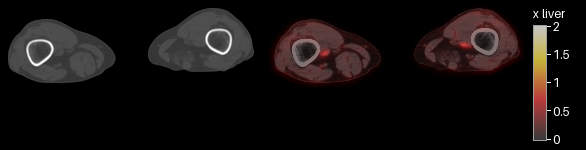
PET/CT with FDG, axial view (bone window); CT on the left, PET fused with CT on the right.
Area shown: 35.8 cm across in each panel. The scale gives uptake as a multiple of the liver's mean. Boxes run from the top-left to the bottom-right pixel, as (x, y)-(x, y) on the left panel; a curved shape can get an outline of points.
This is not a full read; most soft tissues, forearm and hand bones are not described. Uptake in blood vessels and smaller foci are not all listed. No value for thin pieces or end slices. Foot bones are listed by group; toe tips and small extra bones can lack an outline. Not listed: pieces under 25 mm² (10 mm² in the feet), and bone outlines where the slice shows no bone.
Thighs.
| Structure | Location | Uptake |
|---|---|---|
| left femur | (205, 28)-(232, 55) | about 0.1 x liver |
| right femur | (26, 39)-(53, 66) | about 0.1 x liver |